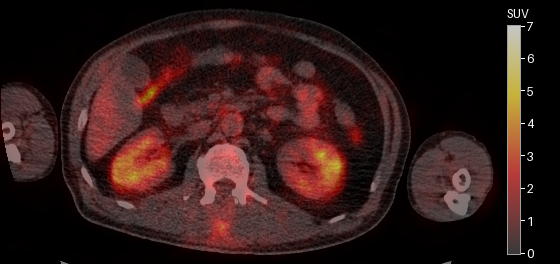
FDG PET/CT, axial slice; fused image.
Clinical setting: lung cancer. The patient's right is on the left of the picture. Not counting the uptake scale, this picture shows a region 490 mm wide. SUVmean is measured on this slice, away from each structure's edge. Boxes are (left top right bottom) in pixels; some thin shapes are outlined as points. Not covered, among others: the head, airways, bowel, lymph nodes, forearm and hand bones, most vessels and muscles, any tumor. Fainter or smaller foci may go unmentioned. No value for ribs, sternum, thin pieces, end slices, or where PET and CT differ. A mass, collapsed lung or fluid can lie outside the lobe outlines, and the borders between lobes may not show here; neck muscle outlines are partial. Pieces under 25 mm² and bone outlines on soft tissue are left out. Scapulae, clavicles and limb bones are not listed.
Abdomen.
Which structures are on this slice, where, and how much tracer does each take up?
| Structure | Location | Uptake |
|---|---|---|
| gallbladder | (121 56 150 87) | SUVmean about 0.5 |
| left kidney | (277 137 340 198) | SUVmean about 2.7 |
| right kidney | (112 126 174 190) | SUVmean about 3.0 |
| liver | (86 63 142 161) | SUVmean about 1.3 |
| pancreas | (181 100 214 115) | SUVmean about 0.8 |
| aorta | (221 113 243 135) | SUVmean about 1.3 |
| inferior vena cava | (189 120 210 133) | - |
| left deep back muscles | (228 200 310 241) | SUVmean about 0.6 |
| right deep back muscles | (141 199 217 235) | SUVmean about 0.7 |
| left psoas | (252 157 267 189) | SUVmean about 0.5 |
| right psoas | (184 157 196 187) | SUVmean about 0.3 |
| vertebra | (198 144 266 204) | SUVmean about 1.6 |
| right ribs | (78 110 86 127) and (81 166 91 184) and (117 200 133 207) | - |
| left rib | (331 214 344 221) | - |
On PET there is increased uptake at (317 152 324 159) and (325 160 341 173), in or next to the left kidney (highest among them: peak SUV 5.1 in this picture). On PET there is increased uptake at (128 173 137 179), in or next to the right kidney (peak SUV 4.5 in this picture).
There is also increased uptake at (146 89 154 97) (peak SUV 5.1 in this picture).